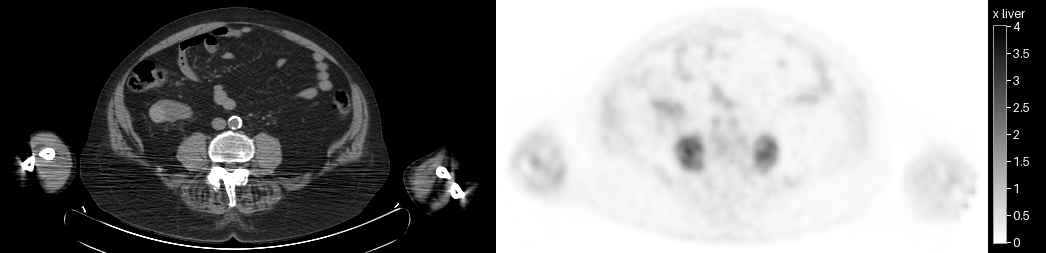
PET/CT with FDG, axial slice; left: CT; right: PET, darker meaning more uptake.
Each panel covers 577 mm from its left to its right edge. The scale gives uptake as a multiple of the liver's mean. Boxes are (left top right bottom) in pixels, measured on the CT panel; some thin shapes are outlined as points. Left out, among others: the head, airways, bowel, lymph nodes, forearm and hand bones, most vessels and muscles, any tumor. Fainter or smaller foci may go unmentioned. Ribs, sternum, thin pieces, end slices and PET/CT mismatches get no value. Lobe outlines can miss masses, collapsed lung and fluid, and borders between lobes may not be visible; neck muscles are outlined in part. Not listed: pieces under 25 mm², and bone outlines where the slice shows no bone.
The slice passes through the abdomen.
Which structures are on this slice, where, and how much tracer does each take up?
Structures:
Right kidney: (149 99 192 122); mean uptake 0.9 times the liver's
Aorta: (228 115 240 129)
Inferior vena cava: (212 118 225 129)
Left deep back muscles: (238 182 279 213); mean uptake 0.3 times the liver's
Right deep back muscles: (181 182 225 213); mean uptake 0.4 times the liver's
Left psoas: (255 134 279 171); mean uptake 1.3 times the liver's away from the focus
Right psoas: (179 134 206 169); overlapped by the focus
Vertebrae (parts of two levels): (209 132 253 162) and outline 216,168 221,168 228,173 239,169 244,174 242,179 233,185 233,205 230,205 224,180 217,176 and (208 168 217 184); mean uptake 0.7 times the liver's
There is a focus of increased uptake in the right psoas (peak uptake 2.8 times the liver's mean), at (185 140 203 165). There is a focus of increased uptake in the left psoas (peak uptake 2.4 times the liver's mean), at (262 143 277 159).